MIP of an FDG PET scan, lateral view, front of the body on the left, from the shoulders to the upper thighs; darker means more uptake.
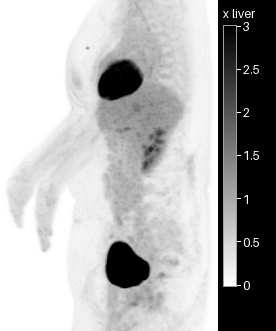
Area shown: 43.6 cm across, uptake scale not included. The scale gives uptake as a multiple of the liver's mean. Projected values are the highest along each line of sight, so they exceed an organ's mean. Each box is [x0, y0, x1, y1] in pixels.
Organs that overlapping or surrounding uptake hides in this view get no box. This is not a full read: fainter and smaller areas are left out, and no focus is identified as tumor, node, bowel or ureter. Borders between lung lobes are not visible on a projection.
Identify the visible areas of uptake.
Heart [95, 49, 153, 102]: peak above 3 times the liver's mean, the top of the scale. Liver [90, 77, 182, 174]: projected value about 1.1 x the liver's mean. The urinary bladder is at [104, 249, 150, 289], peak above 3 times the liver's mean, the top of the scale. Kidney region, [136, 118, 170, 176], peak uptake 2.7 times the liver's mean.
There is also increased uptake at [108, 241, 142, 258] on this projection (peak above 3 times the liver's mean, the top of the scale).